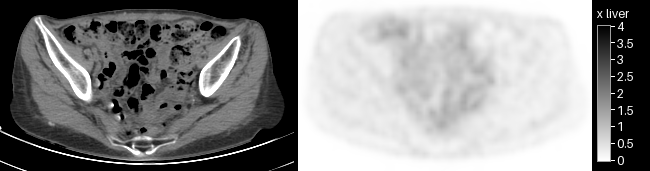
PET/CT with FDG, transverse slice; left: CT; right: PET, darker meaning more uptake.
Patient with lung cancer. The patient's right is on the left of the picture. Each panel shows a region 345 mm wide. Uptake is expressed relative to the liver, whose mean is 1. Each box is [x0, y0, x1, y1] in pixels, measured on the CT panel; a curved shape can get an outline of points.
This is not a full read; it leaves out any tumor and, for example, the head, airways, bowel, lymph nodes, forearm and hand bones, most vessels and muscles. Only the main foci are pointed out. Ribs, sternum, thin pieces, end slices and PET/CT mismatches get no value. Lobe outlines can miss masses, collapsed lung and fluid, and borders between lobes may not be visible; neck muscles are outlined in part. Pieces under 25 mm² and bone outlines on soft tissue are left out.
Pelvis.
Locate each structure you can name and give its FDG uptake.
Left external iliac artery: [186, 53, 201, 60]. Right external iliac artery: [92, 48, 96, 53]. Left external iliac vein at [192, 60, 195, 65]. Right external iliac vein: [94, 54, 99, 62]. Left gluteus maximus outline 251,88 256,89 256,97 251,109 240,121 192,143 180,142 180,138 197,122: mean uptake 0.3 times the liver's. Right gluteus maximus outline 33,85 47,96 89,119 105,134 109,144 59,125 46,117 34,101: mean uptake 0.3 times the liver's. Left gluteus medius outline 257,35 263,39 265,55 254,84 242,94 218,102 221,93 249,63: mean uptake 0.3 times the liver's. The right gluteus medius is at outline 25,39 29,39 38,60 69,100 47,93 34,81 22,50, mean uptake 0.3 times the liver's. Left gluteus minimus: outline 250,36 253,40 244,66 234,80 219,91 237,61 244,42. Right gluteus minimus: outline 34,28 50,58 68,81 70,90 61,84 43,61 34,41. The left iliopsoas is at outline 237,27 240,27 239,32 203,65 200,66 193,60 194,48 206,47, mean uptake 0.4 times the liver's. Right iliopsoas [57, 37, 93, 69]: mean uptake 0.3 times the liver's. Left ilium, [199, 36, 240, 96], mean uptake 0.4 times the liver's. Right ilium outline 35,17 40,18 65,52 88,74 91,91 89,101 75,93 68,79 51,59 44,37 33,20: mean uptake 0.5 times the liver's. The sacrum is at [109, 136, 176, 153], mean uptake 0.3 times the liver's.